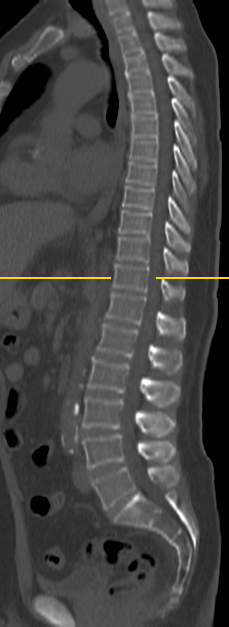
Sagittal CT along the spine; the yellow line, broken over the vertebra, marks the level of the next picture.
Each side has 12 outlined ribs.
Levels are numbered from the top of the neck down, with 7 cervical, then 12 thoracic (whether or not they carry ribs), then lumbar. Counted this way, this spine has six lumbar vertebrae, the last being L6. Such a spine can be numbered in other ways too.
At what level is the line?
The line crosses the T12 vertebral body.
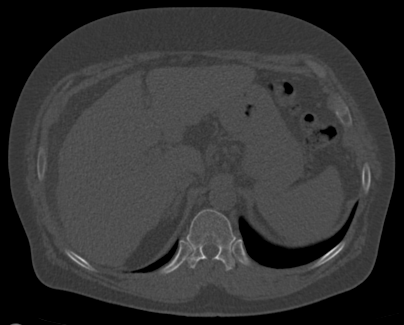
CT, axial slice, bone window.
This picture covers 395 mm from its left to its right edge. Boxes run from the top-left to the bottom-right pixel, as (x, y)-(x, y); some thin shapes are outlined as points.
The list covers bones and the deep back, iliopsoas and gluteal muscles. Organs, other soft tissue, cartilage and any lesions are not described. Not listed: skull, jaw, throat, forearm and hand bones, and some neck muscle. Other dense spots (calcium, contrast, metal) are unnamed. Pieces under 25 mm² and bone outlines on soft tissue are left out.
The T12 vertebra is at (187, 209)-(235, 269). The left rib 9 is at (340, 107)-(350, 123). Left rib 10 at (362, 163)-(369, 191). Left rib 11: (311, 241)-(344, 268). Left rib 12 at (232, 239)-(250, 265). The right rib 10 is at (37, 147)-(45, 178). The right rib 11 is at (65, 249)-(93, 269). The right rib 12 is at outline (182, 240) (187, 243) (190, 249) (187, 257) (172, 271) (159, 272) (177, 255). Left paraspinal muscles at (214, 267)-(286, 295). Right paraspinal muscles at (136, 266)-(206, 297).